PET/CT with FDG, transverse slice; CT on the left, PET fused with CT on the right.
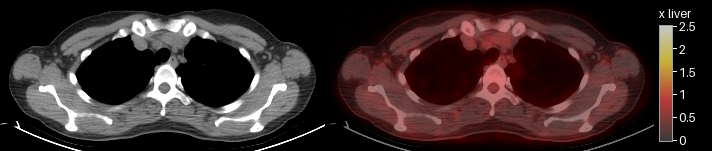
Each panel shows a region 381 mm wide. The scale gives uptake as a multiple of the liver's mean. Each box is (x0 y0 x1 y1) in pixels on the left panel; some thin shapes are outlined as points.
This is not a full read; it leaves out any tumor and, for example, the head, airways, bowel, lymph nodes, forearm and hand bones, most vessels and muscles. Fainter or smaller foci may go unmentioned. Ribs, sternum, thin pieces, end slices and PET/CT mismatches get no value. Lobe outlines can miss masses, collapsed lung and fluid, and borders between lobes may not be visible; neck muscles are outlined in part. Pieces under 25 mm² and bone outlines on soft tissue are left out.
Chest.
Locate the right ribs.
At (113 29 125 39) and (81 50 90 60) and (70 74 76 84) and (79 91 90 102).
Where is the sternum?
At (169 20 185 31) and (144 19 156 30).
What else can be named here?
Upper lobe of the left lung: (177 38 251 106); about 0.2 x liver
Left ribs: (203 32 212 39) and (239 48 249 59) and (250 75 258 90) and (177 80 180 86) and (221 101 240 112)
Left scapula: outline 276,84 284,84 285,88 273,95 264,110 261,129 251,130 255,123 252,119 234,122 223,120 216,123 223,116 242,117 256,111 266,102
Right clavicle: (130 21 146 35)
Upper lobe of the right lung: (77 36 158 103); about 0.2 x liver
Left paraspinal muscles: (167 100 192 118); about 0.3 x liver
Vertebrae (parts of two levels): (161 66 172 71) and (146 69 188 105)
Right scapula: outline 42,85 53,86 60,101 70,109 106,116 110,123 100,117 76,117 76,129 68,129 67,112 51,93 39,89
Left clavicle: (182 21 196 35)
Right paraspinal muscles: (132 99 159 117); about 0.3 x liver